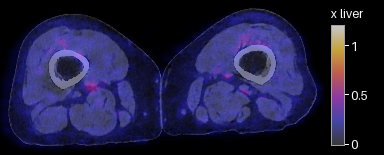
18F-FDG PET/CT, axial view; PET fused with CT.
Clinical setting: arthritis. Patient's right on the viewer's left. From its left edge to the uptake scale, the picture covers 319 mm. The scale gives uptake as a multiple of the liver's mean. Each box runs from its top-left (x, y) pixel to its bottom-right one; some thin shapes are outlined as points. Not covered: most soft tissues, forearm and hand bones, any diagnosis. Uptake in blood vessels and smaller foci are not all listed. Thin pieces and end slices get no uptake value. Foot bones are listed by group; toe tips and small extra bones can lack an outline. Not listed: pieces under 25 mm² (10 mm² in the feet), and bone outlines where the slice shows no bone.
The slice passes through the thighs.
Left femur (233, 43) to (275, 83): mean uptake 0.1 times the liver's. The right femur is at (48, 49) to (88, 88), mean uptake 0.1 times the liver's.